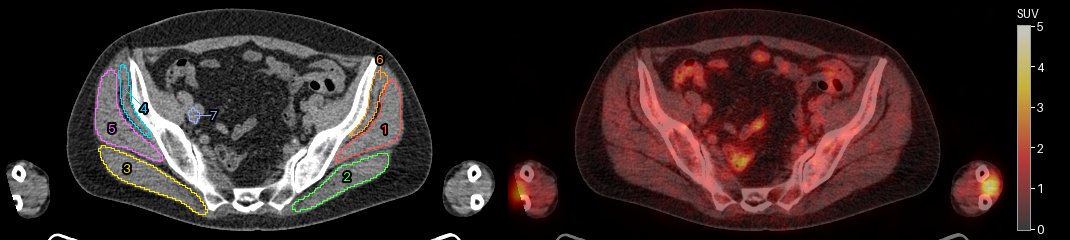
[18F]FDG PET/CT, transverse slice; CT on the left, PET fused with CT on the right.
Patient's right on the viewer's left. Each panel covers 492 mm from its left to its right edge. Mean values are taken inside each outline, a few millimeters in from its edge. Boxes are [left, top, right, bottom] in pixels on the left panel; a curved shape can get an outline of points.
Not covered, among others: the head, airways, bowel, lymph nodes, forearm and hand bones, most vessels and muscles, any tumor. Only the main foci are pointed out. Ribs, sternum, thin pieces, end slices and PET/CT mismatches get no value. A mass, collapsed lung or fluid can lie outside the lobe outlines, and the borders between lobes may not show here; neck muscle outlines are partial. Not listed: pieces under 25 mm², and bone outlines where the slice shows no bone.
Pelvis.
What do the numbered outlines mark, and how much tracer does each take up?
1: left gluteus medius, SUVmean 0.9
2: left gluteus maximus, SUVmean 0.7
3: right gluteus maximus, SUVmean 0.7
4: right gluteus minimus, SUVmean 0.9
5: right gluteus medius, SUVmean 0.9
6: left gluteus minimus, SUVmean 0.7
7: right iliac vein
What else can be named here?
Right iliac artery: [194, 104, 202, 111]
Left iliac vein: [303, 115, 311, 127]
Left iliopsoas: outline 361,65 365,71 347,115 327,129 315,126 304,112 306,101 314,95 320,95 326,101 339,98 354,81; SUVmean 0.9
Right iliopsoas: [143, 70, 191, 121]; SUVmean 0.9
Left ilium: outline 372,59 377,59 377,64 364,115 337,145 323,174 297,192 295,168 298,162 306,155 318,133 339,124 351,111 358,85; SUVmean 1.5
Right ilium: outline 131,61 139,68 151,106 164,119 176,124 190,142 196,159 197,184 186,180 169,164 154,133 135,111; SUVmean 1.4
Sacrum: outline 300,150 305,152 293,167 294,195 277,209 268,203 275,194 271,185 283,178 284,167 and outline 194,147 202,158 200,161 205,173 202,175 228,203 209,209 203,192 198,187 198,161 and [232, 188, 263, 212]; SUVmean 1.1